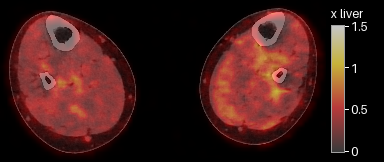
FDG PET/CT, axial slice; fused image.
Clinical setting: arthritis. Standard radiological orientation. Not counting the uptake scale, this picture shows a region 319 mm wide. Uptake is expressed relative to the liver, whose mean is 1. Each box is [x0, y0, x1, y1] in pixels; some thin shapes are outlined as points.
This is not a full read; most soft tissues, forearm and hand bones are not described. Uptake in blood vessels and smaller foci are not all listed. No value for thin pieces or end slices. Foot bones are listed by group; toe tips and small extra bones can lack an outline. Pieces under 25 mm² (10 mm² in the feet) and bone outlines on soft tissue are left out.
Lower legs.
[{"structure": "left fibula", "location": "[273, 67, 286, 83]"}, {"structure": "right fibula", "location": "[40, 72, 55, 89]"}, {"structure": "left tibia", "location": "[251, 10, 284, 46]", "uptake": "mean uptake 0.1 times the liver's"}, {"structure": "right tibia", "location": "[46, 15, 78, 51]", "uptake": "mean uptake 0.1 times the liver's"}]